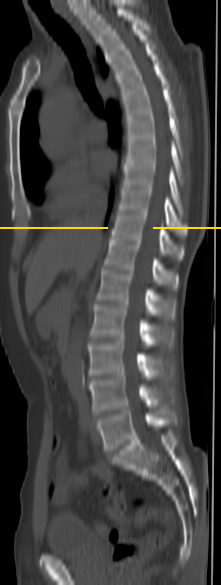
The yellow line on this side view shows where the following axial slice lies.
The line runs through the body of T11.
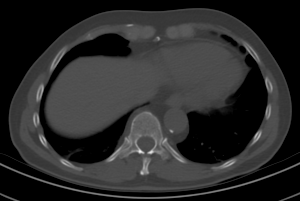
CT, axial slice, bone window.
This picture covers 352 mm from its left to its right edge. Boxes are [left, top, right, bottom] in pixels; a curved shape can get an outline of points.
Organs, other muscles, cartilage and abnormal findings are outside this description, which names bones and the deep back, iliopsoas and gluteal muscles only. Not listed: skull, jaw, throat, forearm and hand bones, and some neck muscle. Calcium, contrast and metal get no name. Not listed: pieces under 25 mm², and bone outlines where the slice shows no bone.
| Structure | Location |
|---|---|
| part of T10 | [140, 158, 149, 174] |
| T11 vertebra | [120, 112, 169, 158] |
| left 6th rib | [245, 43, 260, 63] |
| left 7th rib | [265, 78, 272, 93] |
| left 8th rib | [265, 105, 270, 119] |
| left 9th rib | [251, 130, 261, 144] |
| left 10th rib | [212, 159, 235, 170] |
| left 11th rib | [162, 138, 186, 162] |
| right 6th rib | [50, 48, 65, 72] |
| right 7th rib | [36, 85, 43, 102] |
| right 8th rib | [33, 113, 38, 127] |
| right 9th rib | [39, 135, 47, 147] |
| right 10th rib | [60, 159, 82, 170] |
| right 11th rib | [106, 138, 128, 161] |
| sternum | [149, 36, 161, 42] |
| left deep back muscles | [150, 158, 200, 179] |
| right deep back muscles | [97, 157, 140, 178] |